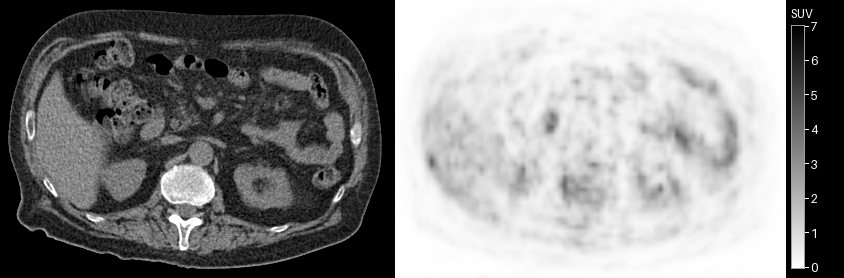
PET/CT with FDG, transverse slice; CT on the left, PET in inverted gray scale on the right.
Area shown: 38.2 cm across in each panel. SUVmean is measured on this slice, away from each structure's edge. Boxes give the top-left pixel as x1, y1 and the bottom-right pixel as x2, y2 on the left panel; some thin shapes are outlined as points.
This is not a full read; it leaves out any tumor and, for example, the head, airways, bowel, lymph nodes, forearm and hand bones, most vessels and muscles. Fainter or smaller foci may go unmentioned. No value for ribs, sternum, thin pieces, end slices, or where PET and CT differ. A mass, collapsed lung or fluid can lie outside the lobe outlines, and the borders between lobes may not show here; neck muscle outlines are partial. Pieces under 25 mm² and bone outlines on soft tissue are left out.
The slice passes through the abdomen.
Left kidney x1=234 y1=164 x2=291 y2=208: SUVmean 1.9. Right kidney, x1=102 y1=158 x2=145 y2=200, SUVmean 1.9. The liver is at x1=35 y1=72 x2=105 y2=208, SUVmean 1.4. Pancreas, x1=171 y1=101 x2=198 y2=129, SUVmean 0.6. Aorta x1=188 y1=141 x2=213 y2=165: SUVmean 1.0. The inferior vena cava is at x1=162 y1=135 x2=179 y2=143. Left deep back muscles, x1=191 y1=223 x2=258 y2=252, SUVmean 0.7. Right deep back muscles x1=114 y1=220 x2=176 y2=246: SUVmean 0.7. The left psoas is at x1=215 y1=198 x2=221 y2=208. Right psoas at x1=151 y1=189 x2=159 y2=203. Vertebra: x1=161 y1=166 x2=214 y2=205 and x1=169 y1=215 x2=200 y2=250. The right ribs are at x1=26 y1=112 x2=34 y2=139 and x1=43 y1=178 x2=56 y2=195 and x1=86 y1=215 x2=102 y2=220. Left ribs: x1=351 y1=126 x2=360 y2=143 and x1=334 y1=186 x2=344 y2=200 and x1=271 y1=226 x2=287 y2=231.